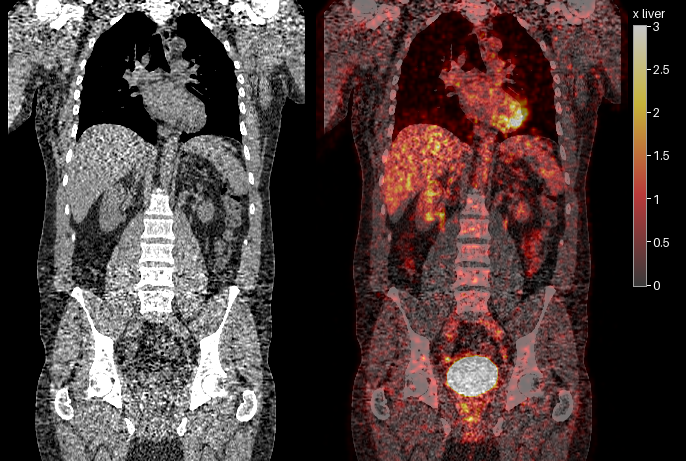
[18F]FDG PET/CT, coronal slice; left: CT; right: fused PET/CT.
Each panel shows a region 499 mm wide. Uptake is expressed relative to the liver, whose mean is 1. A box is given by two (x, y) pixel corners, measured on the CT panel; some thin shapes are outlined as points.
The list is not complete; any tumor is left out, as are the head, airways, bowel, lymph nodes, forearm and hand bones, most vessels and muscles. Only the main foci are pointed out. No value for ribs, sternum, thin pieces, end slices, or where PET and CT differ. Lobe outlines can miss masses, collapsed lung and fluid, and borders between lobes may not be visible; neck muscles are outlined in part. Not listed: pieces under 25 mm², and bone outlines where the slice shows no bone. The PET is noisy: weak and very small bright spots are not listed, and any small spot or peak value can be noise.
The plane lies in the middle of the trunk.
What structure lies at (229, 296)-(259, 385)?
Left gluteus medius, mean uptake 0.2 times the liver's.
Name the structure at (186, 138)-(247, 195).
Spleen, mean uptake 0.8 times the liver's.
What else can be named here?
Right gluteus maximus: (60, 429)-(82, 460); mean uptake 0.2 times the liver's
Right gluteus medius: (52, 300)-(81, 388); mean uptake 0.3 times the liver's
Left ilium and acetabulum: outline (232, 285) (235, 285) (239, 292) (221, 329) (217, 344) (217, 360) (220, 368) (225, 372) (225, 377) (209, 378) (204, 383) (204, 388) (211, 397) (194, 409) (190, 409) (192, 383) (202, 355) (200, 352) (200, 340) (208, 335) (223, 317) (227, 306) (227, 297); mean uptake 0.4 times the liver's
Left iliopsoas: (172, 211)-(225, 337); mean uptake 0.1 times the liver's
Inferior vena cava: (135, 152)-(148, 176)
Left clavicle: (219, 0)-(228, 3)
Right ribs: (142, 1)-(148, 8) and (110, 16)-(121, 24) and (89, 38)-(93, 47) and (80, 60)-(84, 68) and (77, 76)-(81, 84) and (74, 91)-(79, 99) and (73, 105)-(78, 113) and (71, 124)-(76, 137) and (66, 151)-(70, 161) and (63, 176)-(67, 185) and (65, 205)-(67, 214)
Right upper lobe: (82, 15)-(154, 91); mean uptake 0.2 times the liver's
Left gluteus maximus: (229, 432)-(250, 460); mean uptake 0.2 times the liver's
Left upper lobe: (177, 15)-(238, 120); mean uptake 0.3 times the liver's
Right ilium and acetabulum: outline (75, 287) (78, 287) (81, 291) (82, 298) (89, 307) (96, 327) (111, 340) (111, 359) (120, 383) (120, 407) (116, 407) (104, 399) (103, 395) (110, 388) (106, 379) (100, 375) (90, 374) (94, 360) (94, 338) (82, 307) (70, 295); mean uptake 0.5 times the liver's
Right gluteus minimus: outline (82, 323) (87, 326) (91, 335) (93, 358) (78, 384) (68, 385) (76, 374) (80, 356) (82, 355); mean uptake 0.3 times the liver's
Right iliopsoas: (83, 215)-(142, 337); mean uptake 0.1 times the liver's
Right humerus: (35, 0)-(61, 22); mean uptake 0.2 times the liver's
Right lower lobe: (76, 98)-(155, 145); mean uptake 0.4 times the liver's
Left humerus: (250, 0)-(277, 18); mean uptake 0.2 times the liver's
Left gluteus minimus: (220, 334)-(237, 385); mean uptake 0.2 times the liver's
Left atrium: (144, 80)-(185, 120); mean uptake 0.9 times the liver's
Left scapula: (232, 1)-(264, 24); mean uptake 0.5 times the liver's
Right adrenal gland: (133, 176)-(139, 183)
Left adrenal gland: (180, 165)-(186, 175)
Myocardium: (181, 97)-(206, 131); mean uptake 2.3 times the liver's
Left kidney: (197, 203)-(213, 221)
Liver: (66, 126)-(151, 224); here 1.1 times the whole liver's mean away from the focus
Right kidney: (99, 186)-(123, 232); mean uptake 1.1 times the liver's
Stomach: (186, 158)-(192, 163)
Right inferior pubic (ischiopubic) ramus and ischium: (124, 419)-(134, 432)
Left ribs: (172, 1)-(178, 8) and (202, 19)-(211, 28) and (224, 41)-(229, 50) and (235, 61)-(238, 68) and (238, 76)-(243, 82) and (239, 88)-(243, 96) and (240, 102)-(243, 113) and (240, 121)-(246, 134) and (244, 145)-(248, 159) and (249, 173)-(252, 183) and (250, 205)-(253, 213) and (244, 240)-(246, 243)
Left ischium: (176, 417)-(185, 435); mean uptake 0.4 times the liver's
Aorta: (159, 138)-(177, 188) and (171, 40)-(185, 52); mean uptake 0.9 times the liver's
Left iliac vein: (165, 315)-(187, 340); mean uptake 1.0 times the liver's
Right iliac vein: (127, 312)-(140, 339); mean uptake 0.9 times the liver's
Right femur: (87, 373)-(111, 397) and (54, 388)-(72, 419); mean uptake 0.2 times the liver's
Left ventricle: (185, 107)-(191, 116)
Left femur: (236, 389)-(256, 420) and (202, 375)-(224, 397); mean uptake 0.1 times the liver's
Right scapula: (49, 1)-(82, 28); mean uptake 0.5 times the liver's
Left lower lobe: (180, 113)-(240, 144); mean uptake 0.3 times the liver's
Right middle lobe: (80, 85)-(137, 104); mean uptake 0.3 times the liver's
Vertebrae (parts of 8 levels): (152, 0)-(168, 3) and (150, 3)-(170, 18) and (155, 20)-(163, 24) and (145, 195)-(170, 214) and (141, 218)-(173, 238) and (140, 243)-(172, 262) and (138, 268)-(172, 286) and (138, 291)-(172, 312); mean uptake 0.7 times the liver's
Pulmonary artery: (129, 70)-(159, 84) and (171, 60)-(184, 72); mean uptake 0.8 times the liver's
Right clavicle: (80, 0)-(91, 2)
Increased uptake in or close to the right kidney lies at (111, 190)-(118, 195), (111, 212)-(115, 219) and (121, 212)-(127, 217); brightest of these: peak uptake 2.6 times the liver's mean.
A focus of increased uptake lies over the liver, at (91, 177)-(93, 186); peak uptake 2.5 times the liver's mean.
Further areas of uptake in the abdomen or pelvis: (130, 356)-(181, 396); peak over 3 x liver, where the scale ends.